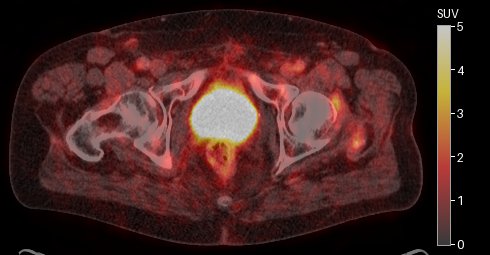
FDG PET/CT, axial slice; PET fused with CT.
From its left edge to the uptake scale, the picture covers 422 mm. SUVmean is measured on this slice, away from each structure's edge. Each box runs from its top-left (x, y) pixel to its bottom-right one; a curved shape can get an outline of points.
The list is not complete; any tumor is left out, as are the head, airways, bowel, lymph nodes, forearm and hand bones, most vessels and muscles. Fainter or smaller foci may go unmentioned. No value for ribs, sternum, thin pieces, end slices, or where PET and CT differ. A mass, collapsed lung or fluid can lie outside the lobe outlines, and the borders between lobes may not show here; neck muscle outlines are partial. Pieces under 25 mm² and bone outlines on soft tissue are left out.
The slice passes through the pelvis.
Outlined structures:
- Urinary bladder: (190, 77) to (257, 136); peak over SUV 5, where the scale ends
- Left external iliac or femoral artery: (293, 59) to (305, 70)
- Right femoral artery: (136, 58) to (148, 69)
- Left femoral vein: (280, 62) to (294, 78)
- Right femoral vein: (150, 59) to (165, 75)
- Left gluteus maximus: (253, 153) to (396, 220); SUVmean about 0.6
- Right gluteus maximus: (44, 159) to (197, 218); SUVmean about 0.6
- Left gluteus medius: (360, 147) to (373, 158)
- Left gluteus minimus: (349, 119) to (354, 130)
- Left iliopsoas: (300, 61) to (343, 89); SUVmean about 1.0
- Right iliopsoas: (104, 64) to (135, 89); SUVmean about 0.9
- Left hip bone around the acetabulum: outline (243, 71) (249, 71) (269, 84) (296, 87) (300, 95) (286, 105) (283, 121) (304, 135) (326, 139) (325, 144) (275, 174) (272, 170) (280, 157) (277, 113) (250, 89); SUVmean about 0.9
- Right acetabulum, superior pubic ramus and ischium: outline (197, 70) (208, 71) (205, 80) (191, 97) (178, 101) (171, 110) (168, 144) (171, 167) (157, 166) (133, 144) (138, 136) (160, 125) (164, 118) (163, 108) (156, 98) (150, 97) (149, 88) (183, 81); SUVmean about 0.9
- Coccyx or lowest sacrum: (218, 196) to (231, 206)
- Left femur: (288, 91) to (336, 140) and (354, 140) to (362, 147); SUVmean about 0.5
- Right femur: (66, 90) to (157, 160); SUVmean about 0.5